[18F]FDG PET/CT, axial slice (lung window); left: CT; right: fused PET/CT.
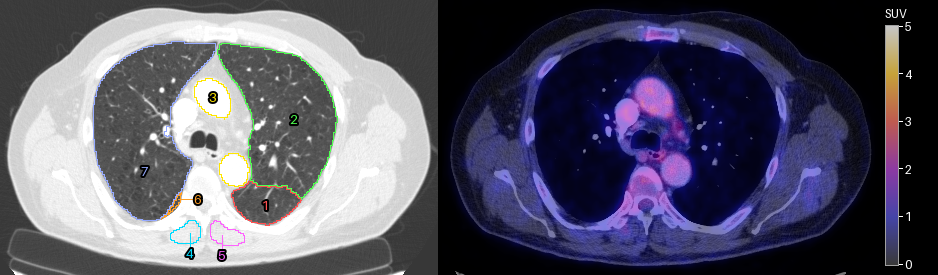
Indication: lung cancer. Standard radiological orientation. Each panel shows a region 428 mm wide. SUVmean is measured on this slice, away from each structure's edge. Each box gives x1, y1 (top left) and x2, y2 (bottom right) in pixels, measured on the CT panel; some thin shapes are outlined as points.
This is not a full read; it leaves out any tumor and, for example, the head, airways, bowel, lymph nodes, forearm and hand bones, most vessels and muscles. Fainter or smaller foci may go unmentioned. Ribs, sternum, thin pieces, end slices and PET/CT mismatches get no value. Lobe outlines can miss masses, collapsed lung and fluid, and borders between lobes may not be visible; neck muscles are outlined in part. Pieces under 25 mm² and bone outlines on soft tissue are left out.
Chest.
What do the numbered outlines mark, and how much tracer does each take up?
1: left lower lobe, SUVmean about 0.4
2: left upper lobe, SUVmean about 0.4
3: aorta, SUVmean about 1.8
4: right deep back muscles, SUVmean about 0.9
5: left deep back muscles, SUVmean about 0.7
6: right lower lobe
7: right upper lobe, SUVmean about 0.3
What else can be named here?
Left scapula: outline 364,168 377,168 378,171 362,178 352,198 342,208 325,218 316,231 312,233 310,231 319,221 342,205 353,193 359,174
Right scapula: outline 58,170 64,170 67,173 81,206 90,215 102,220 111,236 107,235 100,222 90,217 78,206 70,186 53,175 53,172
Sternum: x1=204 y1=26 x2=235 y2=40
Vertebrae (parts of two levels): x1=192 y1=167 x2=220 y2=190 and x1=188 y1=196 x2=201 y2=214 and x1=208 y1=199 x2=221 y2=213 and x1=196 y1=215 x2=209 y2=229 and x1=221 y1=216 x2=233 y2=227 and x1=172 y1=218 x2=184 y2=228
Right ribs: x1=96 y1=56 x2=116 y2=77 and x1=84 y1=120 x2=92 y2=145 and outline 93,175 106,190 119,217 133,226 149,227 163,220 180,205 185,192 189,204 166,229 127,228 105,208 94,186
Left ribs: x1=292 y1=47 x2=300 y2=54 and x1=334 y1=89 x2=343 y2=122 and x1=322 y1=158 x2=335 y2=188 and outline 221,193 237,214 259,226 276,226 299,210 307,211 283,232 245,229 239,227 221,207 218,202